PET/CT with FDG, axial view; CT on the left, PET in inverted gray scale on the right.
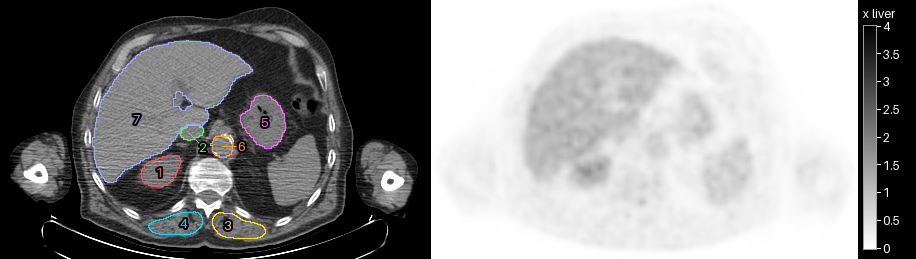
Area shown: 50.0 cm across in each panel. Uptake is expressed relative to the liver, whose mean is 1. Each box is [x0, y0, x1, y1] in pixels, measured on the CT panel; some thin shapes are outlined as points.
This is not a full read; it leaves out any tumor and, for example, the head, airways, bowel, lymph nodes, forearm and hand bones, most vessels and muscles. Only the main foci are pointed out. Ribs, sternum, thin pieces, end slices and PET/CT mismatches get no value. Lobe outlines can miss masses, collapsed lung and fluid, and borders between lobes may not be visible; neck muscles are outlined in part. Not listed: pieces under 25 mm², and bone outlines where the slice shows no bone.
Abdomen.
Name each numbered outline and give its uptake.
1: right kidney, mean uptake 1.3 times the liver's
2: inferior vena cava, mean uptake 0.8 times the liver's
3: left deep back muscles, mean uptake 0.3 times the liver's
4: right deep back muscles, mean uptake 0.3 times the liver's
5: stomach, mean uptake 0.7 times the liver's
6: aorta, mean uptake 0.7 times the liver's
7: liver, mean uptake on this slice 1.0 times the whole liver's mean
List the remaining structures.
Right adrenal gland: [177, 142, 188, 146]
Spleen: [267, 134, 321, 205]; mean uptake 0.7 times the liver's
Portal and splenic vein: [174, 92, 182, 105]
Left humerus: [381, 171, 402, 190]; mean uptake 0.2 times the liver's
Right humerus: [24, 164, 47, 183]; mean uptake 0.2 times the liver's
Vertebra: [189, 161, 231, 194] and [196, 200, 220, 216]
Right ribs: [94, 90, 100, 106] and [85, 130, 89, 144] and [92, 173, 103, 190] and [169, 202, 183, 212] and [123, 208, 138, 218]
Left ribs: [318, 75, 326, 88] and [329, 115, 334, 131] and [328, 150, 334, 166] and [308, 189, 320, 205] and [236, 208, 251, 217] and [276, 217, 291, 225]